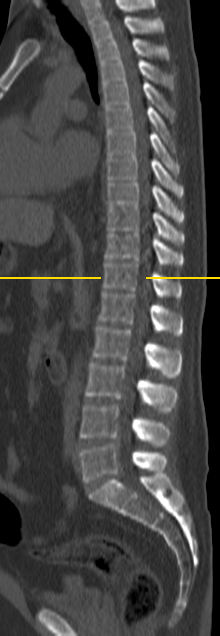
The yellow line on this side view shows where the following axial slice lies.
The line crosses the T12 vertebral body.
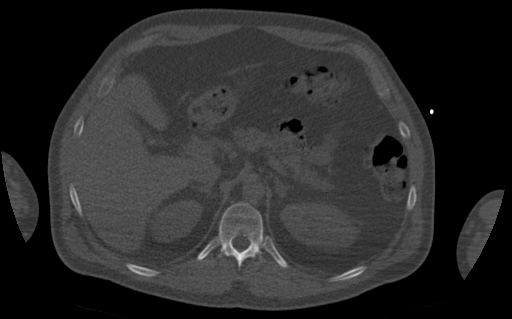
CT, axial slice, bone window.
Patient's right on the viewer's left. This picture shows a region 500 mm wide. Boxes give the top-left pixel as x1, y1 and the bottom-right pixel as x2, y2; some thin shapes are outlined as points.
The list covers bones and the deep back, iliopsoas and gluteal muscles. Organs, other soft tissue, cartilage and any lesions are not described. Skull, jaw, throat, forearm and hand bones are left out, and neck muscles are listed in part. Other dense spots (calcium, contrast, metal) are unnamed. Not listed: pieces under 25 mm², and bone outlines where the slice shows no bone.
The T12 vertebra is at x1=220 y1=202 x2=262 y2=266 and x1=204 y1=236 x2=218 y2=255. Left 9th rib at x1=398 y1=120 x2=408 y2=136. Left 10th rib at x1=408 y1=185 x2=416 y2=209. Left 11th rib at x1=331 y1=267 x2=365 y2=280. Left 12th rib: x1=264 y1=238 x2=287 y2=267. The right 8th rib is at x1=98 y1=79 x2=113 y2=92. Right 9th rib: x1=74 y1=116 x2=83 y2=133. The right 10th rib is at x1=69 y1=184 x2=80 y2=213. The right 11th rib is at x1=126 y1=264 x2=156 y2=275. Right 12th rib at x1=197 y1=239 x2=217 y2=260. Left deep back muscles at x1=244 y1=261 x2=316 y2=295. The right deep back muscles are at x1=169 y1=259 x2=234 y2=290.